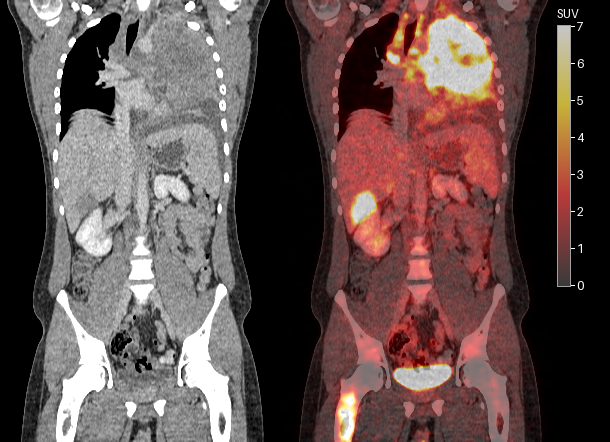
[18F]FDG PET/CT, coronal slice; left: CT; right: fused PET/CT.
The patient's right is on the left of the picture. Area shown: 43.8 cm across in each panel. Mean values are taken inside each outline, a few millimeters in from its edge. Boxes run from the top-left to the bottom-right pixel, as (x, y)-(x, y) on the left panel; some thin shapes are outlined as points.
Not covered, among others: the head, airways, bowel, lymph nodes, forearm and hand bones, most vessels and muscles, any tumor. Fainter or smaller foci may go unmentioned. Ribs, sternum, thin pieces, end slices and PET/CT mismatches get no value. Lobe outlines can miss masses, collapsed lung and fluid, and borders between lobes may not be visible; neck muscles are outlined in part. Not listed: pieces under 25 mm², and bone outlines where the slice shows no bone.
The plane lies in the middle of the trunk.
The left adrenal gland is at (152, 169)-(153, 177). Urinary bladder (117, 367)-(169, 385): peak above SUV 7, the top of the scale. The left kidney is at (154, 174)-(188, 201), SUVmean 2.4. The right kidney is at (76, 208)-(111, 256), SUVmean 2.7. The liver is at (58, 118)-(137, 233) and (146, 129)-(181, 147), SUVmean 2.0. Right lower lobe, outline (110, 88) (113, 88) (113, 106) (110, 113) (94, 108) (74, 109) (68, 116) (66, 132) (60, 138) (60, 105) (74, 97) (104, 96), SUVmean 0.5. Right middle lobe, (60, 77)-(109, 104), SUVmean 0.4. Right upper lobe (62, 13)-(119, 81): SUVmean 0.3. Spleen, (181, 125)-(221, 198), SUVmean 2.4. Stomach, (149, 137)-(188, 169), SUVmean 1.9. The myocardium is at (151, 101)-(169, 119). Left atrium, (117, 81)-(151, 109), SUVmean 1.7. Right atrium: (115, 105)-(125, 115). Aorta (135, 172)-(147, 229) and (137, 39)-(152, 53): SUVmean 1.9. The left iliac vein is at outline (152, 288) (155, 288) (174, 328) (174, 338) (170, 338) (168, 334) (162, 311) (148, 295), SUVmean 1.6. Right iliac vein (114, 279)-(129, 329): SUVmean 1.6. Inferior vena cava, (114, 165)-(131, 213) and (114, 107)-(129, 145) and (124, 228)-(128, 241), SUVmean 1.5. Portal and splenic vein: (184, 169)-(188, 173). Pulmonary artery, (105, 66)-(127, 78), SUVmean 1.3. Left gluteus medius, (215, 298)-(239, 366), SUVmean 0.8. Right gluteus medius (44, 305)-(67, 377): SUVmean 0.7. Left gluteus minimus, (209, 324)-(225, 368), SUVmean 0.9. Right gluteus minimus, (63, 322)-(78, 368), SUVmean 0.9. Left iliopsoas (156, 242)-(212, 336): SUVmean 0.8. Right iliopsoas, (69, 234)-(122, 340), SUVmean 0.8. Left ilium and acetabulum outline (219, 283) (223, 285) (226, 291) (211, 318) (206, 346) (209, 359) (207, 362) (194, 360) (186, 368) (182, 368) (180, 373) (181, 385) (178, 385) (178, 365) (184, 339) (194, 333) (203, 323) (213, 306) (215, 290): SUVmean 1.6. Left pubic bone (154, 399)-(165, 415): SUVmean 1.4. The right ilium and acetabulum are at outline (60, 290) (63, 290) (66, 294) (73, 316) (77, 318) (80, 325) (104, 346) (111, 378) (110, 387) (107, 387) (107, 376) (103, 375) (98, 368) (95, 366) (82, 366) (82, 363) (79, 362) (81, 350) (79, 349) (76, 330) (62, 305) (56, 299), SUVmean 1.5. Right inferior pubic (ischiopubic) ramus at (126, 401)-(134, 417). Left clavicle: (186, 2)-(194, 10). Right clavicle at (82, 4)-(91, 14). Left femur (185, 360)-(230, 441): SUVmean 0.8. Right femur (56, 363)-(104, 441): SUVmean 0.6 away from the focus. The left humerus is at (219, 0)-(239, 10), SUVmean 0.4. Right humerus, (31, 0)-(61, 20), SUVmean 0.5. Right scapula: (45, 17)-(58, 25) and (72, 2)-(78, 10). The vertebrae (parts of four levels) are at (137, 0)-(149, 8) and (138, 238)-(141, 241) and (133, 243)-(147, 254) and (129, 260)-(153, 278) and (130, 285)-(152, 299). Right ribs at (87, 19)-(99, 27) and (68, 37)-(75, 46) and (60, 54)-(66, 61) and (57, 69)-(61, 78) and (55, 88)-(59, 96) and (55, 103)-(59, 113) and (56, 124)-(59, 134) and (53, 150)-(56, 160) and (54, 178)-(58, 186) and (60, 206)-(62, 213). Left ribs at (187, 22)-(198, 29) and (206, 37)-(212, 44) and (213, 52)-(218, 61) and (217, 69)-(221, 78) and (219, 86)-(224, 95) and (219, 101)-(224, 109) and (222, 120)-(226, 130) and (224, 142)-(228, 153) and (224, 172)-(228, 181) and (217, 204)-(221, 211).
An area of increased uptake lies in the chest, left of the midline, covering (107, 2)-(216, 108); peak above SUV 7, the top of the scale. Increased uptake in the right femur covers (60, 393)-(77, 441) (peak above SUV 7, the top of the scale). An area of increased uptake lies in the chest, right of the midline, next to the right upper lobe, covering (112, 13)-(130, 48); peak SUV 6.6 in this picture.
Further areas of uptake in the abdomen or pelvis: (72, 191)-(98, 224); peak above SUV 7, the top of the scale.